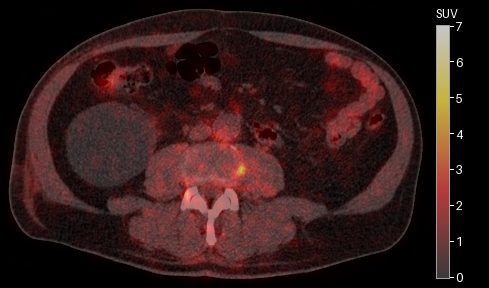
FDG PET/CT, axial slice; fused image.
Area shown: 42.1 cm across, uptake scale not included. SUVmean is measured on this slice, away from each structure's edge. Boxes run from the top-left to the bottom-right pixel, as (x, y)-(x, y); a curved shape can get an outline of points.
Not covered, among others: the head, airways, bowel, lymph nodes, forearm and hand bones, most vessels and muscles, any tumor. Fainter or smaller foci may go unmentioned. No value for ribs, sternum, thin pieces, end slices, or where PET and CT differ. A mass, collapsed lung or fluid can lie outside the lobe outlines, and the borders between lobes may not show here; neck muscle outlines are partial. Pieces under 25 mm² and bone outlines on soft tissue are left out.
The slice passes through the abdomen.
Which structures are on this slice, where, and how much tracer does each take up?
[{"structure": "aorta", "location": "(213, 114)-(240, 139)", "uptake": "SUVmean 1.4"}, {"structure": "inferior vena cava", "location": "(189, 125)-(211, 139)", "uptake": "SUVmean 1.2"}, {"structure": "left deep back muscles", "location": "(220, 206)-(291, 256)", "uptake": "SUVmean 0.9"}, {"structure": "right deep back muscles", "location": "(132, 208)-(202, 255)", "uptake": "SUVmean 0.9"}, {"structure": "left psoas", "location": "(244, 148)-(282, 195)", "uptake": "SUVmean 1.3"}, {"structure": "right psoas", "location": "(146, 145)-(182, 195)", "uptake": "SUVmean 1.1"}, {"structure": "vertebrae (parts of two levels)", "location": "(181, 186)-(197, 208) and (224, 188)-(237, 210) and (189, 194)-(205, 212) and outline (221, 196) (228, 199) (229, 207) (223, 208) (212, 219) (214, 242) (210, 244) (207, 241) (209, 211) (215, 207) (215, 203)"}]